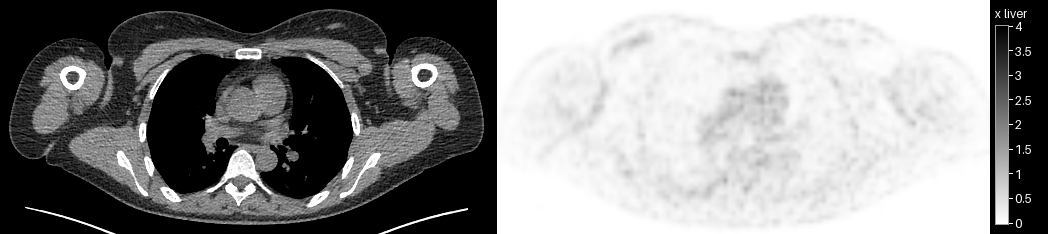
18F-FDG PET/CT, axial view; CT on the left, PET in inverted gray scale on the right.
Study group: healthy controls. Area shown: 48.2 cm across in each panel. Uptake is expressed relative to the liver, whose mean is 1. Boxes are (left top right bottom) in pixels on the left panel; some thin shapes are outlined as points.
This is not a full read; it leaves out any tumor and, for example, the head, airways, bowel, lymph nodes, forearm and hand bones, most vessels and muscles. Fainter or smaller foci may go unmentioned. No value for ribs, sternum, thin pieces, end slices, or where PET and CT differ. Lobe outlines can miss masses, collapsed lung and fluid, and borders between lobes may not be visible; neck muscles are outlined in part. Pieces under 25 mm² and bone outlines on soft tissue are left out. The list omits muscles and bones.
Thoracic level.
Outlined structures:
Lower lobe of the left lung: (263 155 338 199); about 0.3 x liver
Lower lobe of the right lung: (157 147 232 192); about 0.3 x liver
Upper lobe of the left lung: (273 58 352 169); about 0.2 x liver
Upper lobe of the right lung: (147 55 237 166); about 0.1 x liver
Aorta: (227 87 257 120) and (255 147 277 171); about 0.8 x liver
Pulmonary trunk: (255 76 285 112); about 0.8 x liver
Pulmonary artery: (205 127 231 141) and (291 153 298 160)